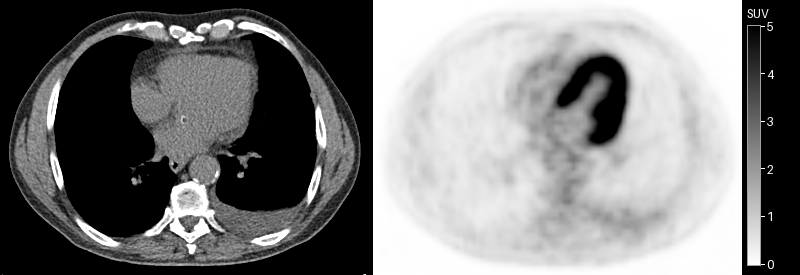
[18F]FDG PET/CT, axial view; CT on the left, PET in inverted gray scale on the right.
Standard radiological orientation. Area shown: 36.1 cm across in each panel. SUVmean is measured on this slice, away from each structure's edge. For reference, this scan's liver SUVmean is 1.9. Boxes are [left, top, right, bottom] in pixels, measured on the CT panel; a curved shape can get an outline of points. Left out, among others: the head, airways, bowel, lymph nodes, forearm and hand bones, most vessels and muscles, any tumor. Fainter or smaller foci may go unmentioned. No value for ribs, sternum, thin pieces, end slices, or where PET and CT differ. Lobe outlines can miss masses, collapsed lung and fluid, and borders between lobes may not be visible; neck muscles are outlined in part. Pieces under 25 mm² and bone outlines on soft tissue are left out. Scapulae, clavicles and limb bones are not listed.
The slice passes through the chest.
Outlined structures:
Left lower lobe: [219, 113, 318, 207]; SUVmean 0.7, well below the liver
Right lower lobe: [57, 138, 177, 236]; SUVmean 0.6, well below the liver
Right middle lobe: [53, 34, 152, 145]; SUVmean 0.4, well below the liver
Left upper lobe: [248, 34, 314, 137]; SUVmean 0.5, well below the liver
Myocardium: outline 225,57 244,60 255,73 255,96 247,124 238,135 230,138 223,138 220,131 239,115 245,89 243,74 236,67 226,67 202,95 182,104 197,80; above SUV 5, the top of the scale
Left atrium: [156, 117, 218, 158]; SUVmean 1.9, similar to the liver
Right atrium: [128, 80, 171, 126]; SUVmean 1.4, below the liver
Left ventricle: [182, 68, 244, 132]; SUVmean 3.7, above the liver
Right ventricle: [152, 53, 224, 104]; SUVmean 2.0, similar to the liver
Aorta: [190, 154, 218, 182]; SUVmean 1.8, similar to the liver
Left deep back muscles: [199, 237, 239, 257]; SUVmean 0.9
Right deep back muscles: [140, 237, 185, 257]; SUVmean 1.1
Sternum: [180, 32, 202, 43]
Vertebrae (parts of three levels): [171, 182, 196, 198] and [176, 197, 207, 215] and [171, 219, 182, 229] and [194, 219, 205, 229] and [171, 227, 208, 241] and [188, 244, 195, 252]
Right ribs: [48, 83, 58, 129] and [51, 154, 62, 189] and [144, 209, 172, 235] and outline 77,219 119,244 109,246 100,243 82,229
Left ribs: [254, 25, 288, 49] and [316, 108, 325, 147] and [306, 167, 319, 206] and [207, 211, 222, 230] and [252, 230, 287, 245]